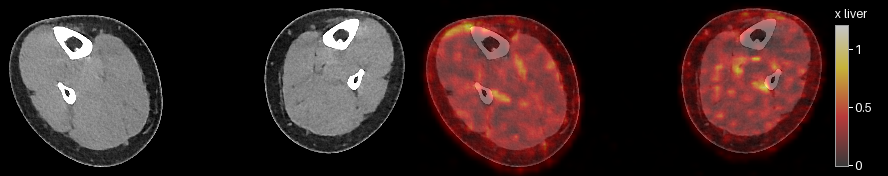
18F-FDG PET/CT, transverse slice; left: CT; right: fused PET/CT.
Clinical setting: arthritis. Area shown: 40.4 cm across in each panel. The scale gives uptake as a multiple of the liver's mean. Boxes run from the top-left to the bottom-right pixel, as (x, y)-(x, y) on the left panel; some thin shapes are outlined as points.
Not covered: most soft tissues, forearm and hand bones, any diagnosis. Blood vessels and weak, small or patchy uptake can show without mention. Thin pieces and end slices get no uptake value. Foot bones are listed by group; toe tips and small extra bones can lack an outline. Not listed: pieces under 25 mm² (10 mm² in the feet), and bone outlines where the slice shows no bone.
Lower legs.
| Structure | Location | Uptake |
|---|---|---|
| left fibula | (349, 69)-(363, 90) | - |
| right fibula | (58, 83)-(76, 104) | - |
| left tibia | (323, 17)-(358, 50) | mean uptake 0.1 times the liver's |
| right tibia | (54, 26)-(93, 59) | mean uptake 0.2 times the liver's |